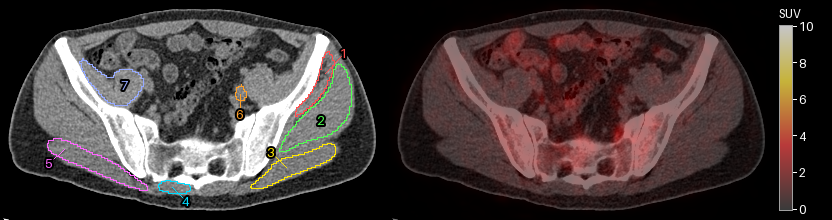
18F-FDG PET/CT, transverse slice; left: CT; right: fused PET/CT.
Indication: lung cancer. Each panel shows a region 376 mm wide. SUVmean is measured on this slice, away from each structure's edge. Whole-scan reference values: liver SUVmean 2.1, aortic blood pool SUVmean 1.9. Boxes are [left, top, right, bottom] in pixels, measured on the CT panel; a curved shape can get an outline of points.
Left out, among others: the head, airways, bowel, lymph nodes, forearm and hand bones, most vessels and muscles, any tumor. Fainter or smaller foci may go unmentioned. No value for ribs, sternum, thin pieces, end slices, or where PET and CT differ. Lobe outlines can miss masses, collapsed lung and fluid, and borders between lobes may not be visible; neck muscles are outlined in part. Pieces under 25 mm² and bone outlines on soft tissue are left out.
Pelvis.
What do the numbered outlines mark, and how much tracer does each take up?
1: left gluteus minimus, mean SUV 0.7
2: left gluteus medius, mean SUV 0.6
3: left gluteus maximus, mean SUV 0.6
4: right paraspinal muscles, mean SUV 0.6
5: right gluteus maximus, mean SUV 0.6
6: left iliac vein
7: right iliopsoas muscle, mean SUV 0.8
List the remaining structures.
Left iliac artery: [241, 67, 247, 74]
Right iliac artery: [139, 69, 147, 77]
Right iliac vein: [144, 77, 152, 91]
Left paraspinal muscles: [208, 183, 229, 193]
Right gluteus medius: [34, 75, 110, 151]; mean SUV 0.6
Right gluteus minimus: outline 54,57 73,90 95,112 98,120 91,119 62,93 51,76; mean SUV 0.9
Left iliopsoas muscle: [242, 43, 314, 105]; mean SUV 0.9
Left iliac bone: outline 318,34 327,37 328,42 316,82 307,98 288,116 267,164 249,176 246,174 246,146 255,124 254,117 266,106 285,99 302,81; mean SUV 1.4
Right iliac bone: outline 60,37 66,39 69,52 96,95 116,108 129,111 133,117 144,148 142,176 136,176 122,164 99,114 80,98 71,84 54,45; mean SUV 1.5
Sacrum: [136, 117, 253, 188]; mean SUV 1.6